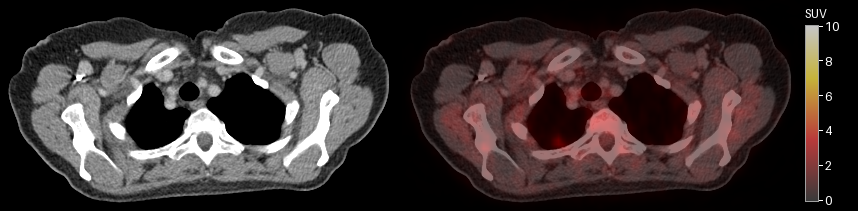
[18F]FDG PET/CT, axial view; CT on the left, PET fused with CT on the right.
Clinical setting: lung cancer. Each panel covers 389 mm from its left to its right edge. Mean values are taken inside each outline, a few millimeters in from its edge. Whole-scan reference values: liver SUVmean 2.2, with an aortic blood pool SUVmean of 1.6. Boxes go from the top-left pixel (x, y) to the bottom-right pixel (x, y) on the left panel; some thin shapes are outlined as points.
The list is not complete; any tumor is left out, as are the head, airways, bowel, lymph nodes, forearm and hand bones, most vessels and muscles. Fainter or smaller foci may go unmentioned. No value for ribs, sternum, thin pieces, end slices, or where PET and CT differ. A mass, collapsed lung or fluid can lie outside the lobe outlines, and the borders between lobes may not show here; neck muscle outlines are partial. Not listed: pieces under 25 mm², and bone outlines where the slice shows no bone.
Level of the thoracic inlet.
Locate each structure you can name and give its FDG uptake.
[{"structure": "left upper lobe", "location": "(208, 74) to (284, 143)", "uptake": "SUVmean about 0.6, well below the liver"}, {"structure": "right upper lobe", "location": "(128, 85) to (189, 148)", "uptake": "SUVmean about 0.7, well below the liver"}, {"structure": "left deep back muscles", "location": "(213, 154) to (241, 175)", "uptake": "SUVmean about 1.1"}, {"structure": "right deep back muscles", "location": "(170, 154) to (202, 175)", "uptake": "SUVmean about 0.9"}, {"structure": "left clavicle", "location": "(212, 46) to (242, 64)", "uptake": "SUVmean about 1.1"}, {"structure": "right clavicle", "location": "(144, 47) to (179, 72)", "uptake": "SUVmean about 1.0"}, {"structure": "left scapula", "location": "outline (327, 91) (336, 94) (338, 101) (328, 115) (329, 129) (324, 140) (326, 161) (318, 165) (321, 151) (317, 145) (311, 145) (285, 166) (284, 158) (313, 131) (321, 98)", "uptake": "SUVmean about 1.4"}, {"structure": "right scapula", "location": "(62, 104) to (98, 179)", "uptake": "SUVmean about 1.4"}, {"structure": "vertebrae (parts of two levels)", "location": "(188, 108) to (219, 132) and outline (213, 133) (239, 152) (236, 155) (217, 152) (209, 162) (195, 152) (171, 158) (174, 150) (189, 142) (191, 136) (195, 136) (196, 146) (203, 153) (209, 151) (214, 142)", "uptake": "SUVmean about 2.7"}, {"structure": "right ribs", "location": "(128, 88) to (141, 105) and (111, 123) to (124, 138) and outline (186, 128) (189, 132) (186, 140) (169, 153) (147, 158) (131, 155) (133, 151) (156, 150) (165, 147) (179, 139)"}, {"structure": "left ribs", "location": "(253, 76) to (267, 87) and (285, 102) to (298, 122) and (219, 124) to (245, 149) and (259, 137) to (289, 152)"}]